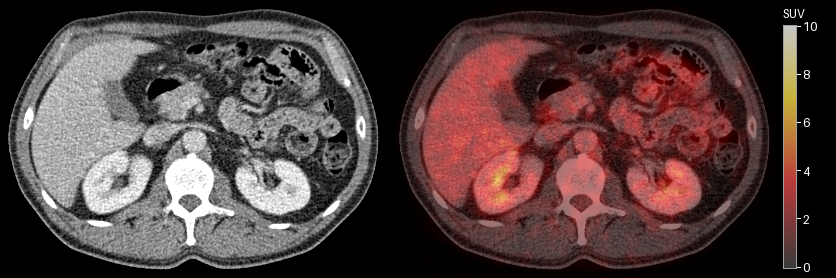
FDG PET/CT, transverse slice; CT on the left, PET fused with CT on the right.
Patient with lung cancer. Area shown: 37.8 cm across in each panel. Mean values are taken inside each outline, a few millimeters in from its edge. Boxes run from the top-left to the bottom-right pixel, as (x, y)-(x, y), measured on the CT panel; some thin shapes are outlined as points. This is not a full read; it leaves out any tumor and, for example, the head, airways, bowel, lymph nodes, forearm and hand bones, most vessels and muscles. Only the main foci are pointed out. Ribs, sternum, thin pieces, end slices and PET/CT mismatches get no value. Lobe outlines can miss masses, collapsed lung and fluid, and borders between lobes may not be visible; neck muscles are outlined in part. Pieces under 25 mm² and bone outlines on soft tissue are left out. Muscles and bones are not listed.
Abdomen.
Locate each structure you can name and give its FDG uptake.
| Structure | Location | Uptake |
|---|---|---|
| gallbladder | (102, 82)-(135, 121) | mean SUV 1.5 |
| left kidney | (235, 160)-(309, 214) | mean SUV 3.2 |
| right kidney | (82, 151)-(151, 213) | mean SUV 3.6 |
| liver | (32, 37)-(158, 207) | mean SUV 2.8 |
| pancreas | (159, 82)-(201, 119) | mean SUV 2.0 |
| stomach with its contents | (173, 74)-(188, 84) | - |
| aorta | (182, 129)-(206, 151) | mean SUV 2.4 |
| IVC | (144, 123)-(175, 144) | mean SUV 2.0 |
| portal or splenic vein | (186, 98)-(195, 107) | - |
Increased uptake in or close to the right kidney lies at (100, 165)-(117, 186) and (104, 191)-(116, 203); brightest of these: SUV up to 6.2 here.